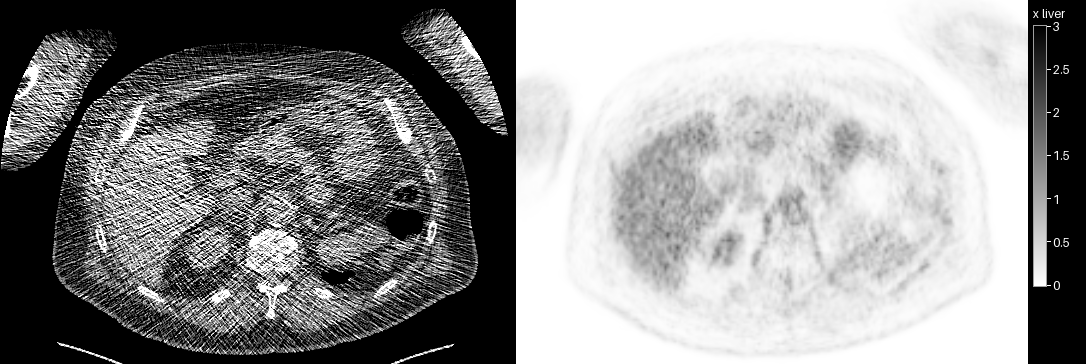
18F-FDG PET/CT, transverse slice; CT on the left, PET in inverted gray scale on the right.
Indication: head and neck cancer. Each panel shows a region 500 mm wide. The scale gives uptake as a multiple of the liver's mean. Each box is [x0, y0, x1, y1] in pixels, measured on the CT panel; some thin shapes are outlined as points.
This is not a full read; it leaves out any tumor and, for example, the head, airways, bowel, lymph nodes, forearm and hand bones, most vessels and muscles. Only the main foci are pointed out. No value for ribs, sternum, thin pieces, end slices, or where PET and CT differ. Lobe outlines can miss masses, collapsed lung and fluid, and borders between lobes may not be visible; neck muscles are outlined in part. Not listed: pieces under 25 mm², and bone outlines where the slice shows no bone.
Abdominal level.
On this slice:
- Right adrenal gland: [219, 208, 237, 218]
- Right kidney: [189, 229, 226, 267]
- Liver: [103, 120, 214, 290]; mean uptake on this slice 1.0 times the whole liver's mean
- Pancreas: [264, 140, 329, 205]; mean uptake 0.6 times the liver's
- Spleen: [313, 225, 383, 267]; mean uptake 0.6 times the liver's
- Stomach: [330, 137, 380, 182] and [242, 105, 300, 155]; mean uptake 0.5 times the liver's
- Aorta: [264, 197, 292, 227]; mean uptake 0.9 times the liver's
- Inferior vena cava: [222, 188, 251, 208]; mean uptake 0.7 times the liver's
- Portal and splenic vein: [207, 169, 235, 188] and [335, 222, 347, 227]
- Left deep back muscles: [279, 290, 352, 328]; mean uptake 0.3 times the liver's
- Right deep back muscles: [192, 290, 264, 328]; mean uptake 0.2 times the liver's
- Vertebrae (parts of two levels): [252, 230, 290, 250] and [254, 266, 267, 271] and [275, 267, 289, 271] and outline 261,286 285,287 285,290 280,291 275,298 273,317 268,316 269,297 265,291 260,289
- Right ribs: [95, 177, 102, 182] and [97, 227, 106, 252] and [139, 286, 163, 301] and [212, 290, 228, 301]
- Left ribs: [425, 167, 434, 181] and [428, 221, 435, 244] and [375, 280, 395, 296] and [315, 289, 329, 297]